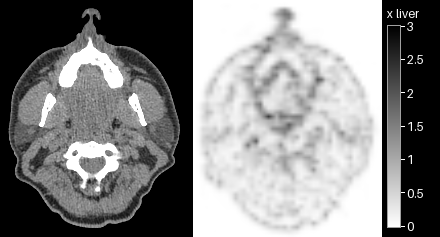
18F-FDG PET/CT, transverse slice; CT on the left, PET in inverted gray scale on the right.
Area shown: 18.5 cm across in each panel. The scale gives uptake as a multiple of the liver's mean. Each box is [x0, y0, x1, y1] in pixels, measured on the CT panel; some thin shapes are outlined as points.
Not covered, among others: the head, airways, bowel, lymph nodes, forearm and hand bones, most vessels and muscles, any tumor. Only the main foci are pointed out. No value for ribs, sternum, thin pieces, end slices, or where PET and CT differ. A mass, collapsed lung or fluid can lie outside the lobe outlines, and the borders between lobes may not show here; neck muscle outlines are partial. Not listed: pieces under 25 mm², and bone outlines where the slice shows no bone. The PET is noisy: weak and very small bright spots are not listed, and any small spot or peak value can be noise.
Level of the upper cervical spine.
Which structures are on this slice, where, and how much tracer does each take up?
Cervical vertebra: [66, 140, 117, 187]; about 0.6 x liver